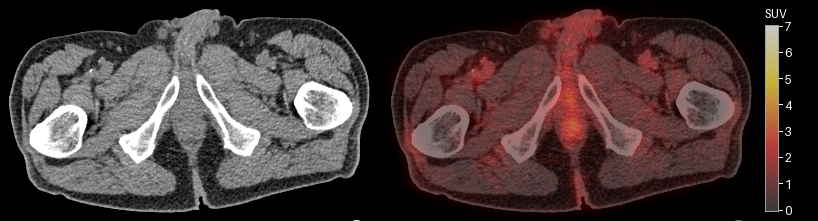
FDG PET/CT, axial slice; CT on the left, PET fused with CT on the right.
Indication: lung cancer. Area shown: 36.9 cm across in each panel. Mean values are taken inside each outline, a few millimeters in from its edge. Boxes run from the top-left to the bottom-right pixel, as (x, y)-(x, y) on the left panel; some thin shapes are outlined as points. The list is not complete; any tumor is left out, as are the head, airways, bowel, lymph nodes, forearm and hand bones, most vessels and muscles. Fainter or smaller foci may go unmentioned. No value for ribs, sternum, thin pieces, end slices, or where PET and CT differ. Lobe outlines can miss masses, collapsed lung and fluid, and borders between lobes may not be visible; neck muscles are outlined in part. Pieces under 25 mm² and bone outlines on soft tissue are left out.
The slice passes through the pelvis.
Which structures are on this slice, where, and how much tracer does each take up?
Outlined structures:
Left gluteus maximus: (220, 137)-(343, 187); SUVmean 0.6
Right gluteus maximus: (43, 162)-(173, 193); SUVmean 0.6
Left iliopsoas: (284, 70)-(303, 86); SUVmean 1.2
Right iliopsoas: (66, 82)-(89, 103); SUVmean 0.8
Left inferior pubic (ischiopubic) ramus and ischium: outline (195, 74) (203, 77) (234, 121) (259, 131) (257, 143) (248, 155) (240, 155) (224, 146) (220, 127) (198, 92); SUVmean 0.8
Right inferior pubic (ischiopubic) ramus and ischium: outline (174, 76) (179, 81) (176, 98) (163, 114) (153, 150) (143, 160) (135, 161) (121, 146) (120, 137) (133, 133) (149, 120); SUVmean 0.8
Left femur: (294, 82)-(352, 130); SUVmean 0.4
Right femur: (30, 104)-(86, 157); SUVmean 0.5